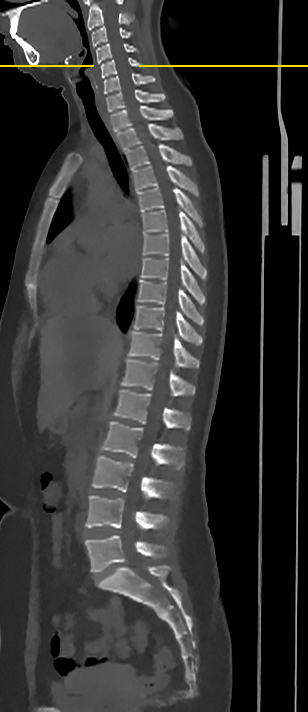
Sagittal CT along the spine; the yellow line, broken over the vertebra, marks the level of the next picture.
The line runs through the body of C5.
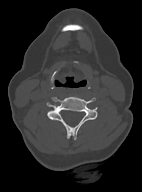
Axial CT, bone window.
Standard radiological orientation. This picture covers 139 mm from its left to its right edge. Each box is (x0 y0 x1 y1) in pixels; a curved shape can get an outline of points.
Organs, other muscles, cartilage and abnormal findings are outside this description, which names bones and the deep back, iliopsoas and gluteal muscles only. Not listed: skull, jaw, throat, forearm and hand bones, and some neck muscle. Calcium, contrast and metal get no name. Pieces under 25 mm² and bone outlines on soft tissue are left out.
C5 at outline 70,95 80,97 84,102 95,99 86,107 91,109 98,106 92,109 97,112 98,118 78,127 87,114 85,111 63,110 59,108 58,102 49,105 52,99 63,102 and (47 114 66 127).